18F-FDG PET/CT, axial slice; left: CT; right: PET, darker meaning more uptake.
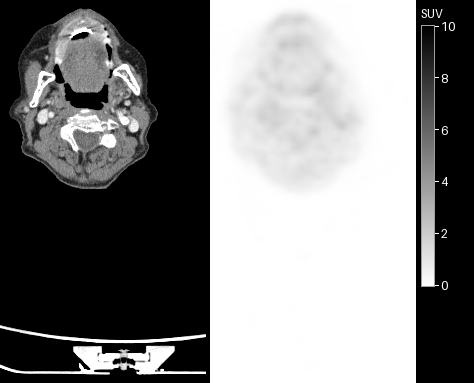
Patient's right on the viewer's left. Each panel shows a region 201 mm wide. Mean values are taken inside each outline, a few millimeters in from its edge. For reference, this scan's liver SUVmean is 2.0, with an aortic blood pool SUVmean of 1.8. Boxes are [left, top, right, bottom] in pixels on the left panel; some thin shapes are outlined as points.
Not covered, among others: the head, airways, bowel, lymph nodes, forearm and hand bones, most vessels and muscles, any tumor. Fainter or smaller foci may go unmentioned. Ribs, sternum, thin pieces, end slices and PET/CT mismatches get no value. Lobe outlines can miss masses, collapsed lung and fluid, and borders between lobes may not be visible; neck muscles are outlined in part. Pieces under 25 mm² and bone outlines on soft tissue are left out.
Level of the middle cervical spine.
Structures:
Cervical vertebrae (parts of three levels): [81, 109, 88, 113] and outline 75,115 96,115 101,121 114,121 117,126 102,131 75,128 71,132 79,147 75,151 72,144 61,137 61,127 and [100, 135, 106, 145] and [106, 135, 116, 146]; SUVmean about 1.2